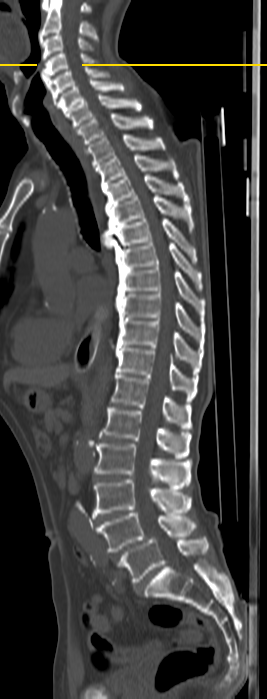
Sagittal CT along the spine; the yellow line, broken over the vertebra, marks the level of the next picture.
The line crosses the C4 vertebral body.
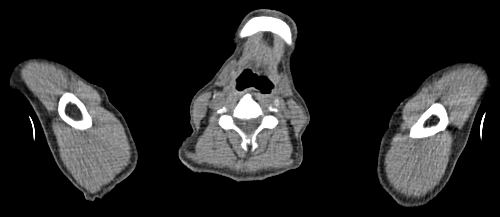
Axial CT, soft-tissue window.
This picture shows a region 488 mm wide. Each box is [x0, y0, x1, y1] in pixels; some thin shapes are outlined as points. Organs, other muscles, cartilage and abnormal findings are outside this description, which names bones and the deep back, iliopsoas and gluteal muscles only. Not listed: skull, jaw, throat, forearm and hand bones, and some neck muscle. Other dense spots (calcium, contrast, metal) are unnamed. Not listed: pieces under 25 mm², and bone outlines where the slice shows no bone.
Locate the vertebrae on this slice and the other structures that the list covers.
| Structure | Location |
|---|---|
| C4 vertebra | [234, 95, 261, 117] and outline 265,117 267,118 267,120 268,121 269,120 273,120 274,118 274,119 276,120 276,123 275,123 273,126 265,126 264,128 260,129 258,133 254,135 254,142 256,143 256,146 255,146 253,149 252,149 252,144 250,142 246,143 245,144 245,149 243,148 242,146 242,143 243,142 243,138 242,137 242,135 240,134 236,129 234,128 225,128 224,126 220,125 220,120 224,120 225,121 231,120 231,123 233,124 233,125 235,127 236,127 236,128 238,129 243,135 244,135 245,139 246,140 251,140 252,139 252,137 254,136 255,132 256,132 257,131 257,129 259,128 260,124 261,124 263,122 263,120 265,119 and [219, 107, 224, 113] |
| part of C5 | [220, 115, 230, 120] |
| left humerus | [410, 104, 448, 138] |
| right humerus | [58, 93, 91, 130] |